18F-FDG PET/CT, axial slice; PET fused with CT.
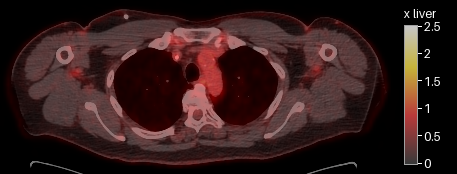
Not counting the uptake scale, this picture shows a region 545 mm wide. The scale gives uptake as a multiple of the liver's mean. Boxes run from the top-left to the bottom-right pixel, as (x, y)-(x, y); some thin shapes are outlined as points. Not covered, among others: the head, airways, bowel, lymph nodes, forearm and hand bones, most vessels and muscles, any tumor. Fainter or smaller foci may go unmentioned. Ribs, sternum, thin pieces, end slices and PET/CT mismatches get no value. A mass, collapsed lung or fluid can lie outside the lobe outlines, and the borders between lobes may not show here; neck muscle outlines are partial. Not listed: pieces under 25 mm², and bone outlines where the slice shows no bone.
Thoracic level.
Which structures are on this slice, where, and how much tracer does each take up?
The left upper lobe is at (211, 47)-(276, 124), mean uptake 0.2 times the liver's. Right upper lobe, (115, 50)-(190, 129), mean uptake 0.2 times the liver's. Aorta: (209, 79)-(219, 89). Left deep back muscles, (200, 125)-(222, 138), mean uptake 0.3 times the liver's. Right deep back muscles, (174, 127)-(195, 142), mean uptake 0.3 times the liver's. The left clavicle is at (214, 38)-(221, 47). The left humerus is at (319, 44)-(336, 60), mean uptake 0.3 times the liver's. The right humerus is at (56, 46)-(73, 63), mean uptake 0.3 times the liver's. Left scapula: outline (297, 102) (301, 102) (303, 108) (300, 111) (293, 112) (277, 132) (270, 137) (265, 137) (265, 134) (275, 131) (284, 122) (292, 107). Right scapula: outline (87, 102) (92, 102) (95, 105) (98, 116) (103, 124) (113, 134) (123, 136) (123, 140) (114, 137) (102, 125) (95, 113) (85, 107) (85, 103). The sternum is at (175, 28)-(218, 42). Vertebrae (parts of two levels), (185, 84)-(208, 106) and (185, 106)-(220, 131), mean uptake 0.5 times the liver's. The right ribs are at (148, 37)-(166, 48) and (121, 49)-(135, 59) and (107, 71)-(112, 87) and (111, 97)-(122, 116) and (132, 128)-(173, 137). The left ribs are at (230, 36)-(245, 48) and (254, 47)-(267, 54) and (271, 63)-(283, 78) and (265, 92)-(281, 119) and (208, 105)-(223, 124).